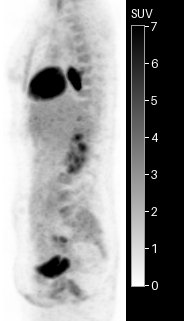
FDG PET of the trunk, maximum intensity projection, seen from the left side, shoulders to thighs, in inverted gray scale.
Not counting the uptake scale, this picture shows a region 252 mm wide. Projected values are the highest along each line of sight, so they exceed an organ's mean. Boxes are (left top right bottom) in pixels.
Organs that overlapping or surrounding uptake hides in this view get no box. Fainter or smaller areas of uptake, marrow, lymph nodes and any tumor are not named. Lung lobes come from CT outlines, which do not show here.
From top to bottom:
- Heart: (27 59 79 108); peak over SUV 7, where the scale ends
- Liver: (26 88 96 159); projected value about SUV 2.7
- Urinary bladder: (34 253 70 279); peak over SUV 7, where the scale ends
- Kidney region: (63 130 93 177); peak SUV 6.8 in this picture
Further increased uptake at (59 236 67 243) and (71 286 78 296) (highest among them: peak SUV 5.2 in this picture) lies outside the named organs, though on this projection it may overlap them.